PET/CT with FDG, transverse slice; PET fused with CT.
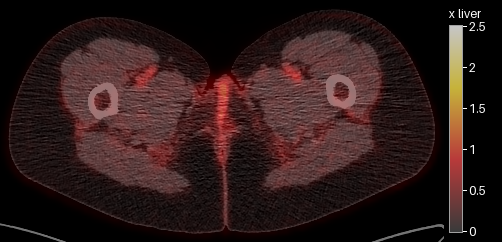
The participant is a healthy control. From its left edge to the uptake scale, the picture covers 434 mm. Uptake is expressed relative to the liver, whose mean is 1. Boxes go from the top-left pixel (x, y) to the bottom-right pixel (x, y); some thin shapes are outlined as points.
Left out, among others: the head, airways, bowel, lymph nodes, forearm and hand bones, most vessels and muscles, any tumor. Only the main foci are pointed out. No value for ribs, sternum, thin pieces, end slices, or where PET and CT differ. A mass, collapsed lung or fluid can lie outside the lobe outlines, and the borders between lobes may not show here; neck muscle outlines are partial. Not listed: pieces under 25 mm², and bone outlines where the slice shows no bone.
Level of the upper thighs, below the pelvic bones.
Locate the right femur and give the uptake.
At (88, 82) to (117, 118); mean uptake 0.3 times the liver's.
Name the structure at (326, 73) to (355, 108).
Left femur, mean uptake 0.3 times the liver's.
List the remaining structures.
Right gluteus maximus: (78, 134) to (183, 190); mean uptake 0.2 times the liver's
Left gluteus maximus: (269, 123) to (368, 188); mean uptake 0.2 times the liver's